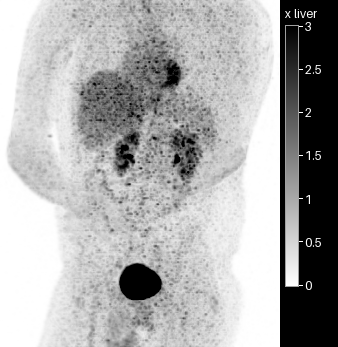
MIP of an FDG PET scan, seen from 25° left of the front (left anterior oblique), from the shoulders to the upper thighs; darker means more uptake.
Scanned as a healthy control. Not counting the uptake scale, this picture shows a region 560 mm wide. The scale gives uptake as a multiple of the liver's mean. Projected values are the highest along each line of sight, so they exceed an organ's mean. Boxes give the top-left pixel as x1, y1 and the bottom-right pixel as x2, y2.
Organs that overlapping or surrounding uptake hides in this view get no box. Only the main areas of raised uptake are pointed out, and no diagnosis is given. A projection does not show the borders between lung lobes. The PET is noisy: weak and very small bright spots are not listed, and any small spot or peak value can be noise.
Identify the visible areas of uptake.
Organs that stand out:
- Heart: x1=113 y1=41 x2=184 y2=99; peak over 3 x liver, where the scale ends
- Liver: x1=76 y1=70 x2=181 y2=154; projected value about 1.6 x the liver's mean
- Spleen: x1=166 y1=89 x2=217 y2=152; projected value about 1.2 x the liver's mean
- Left kidney: x1=161 y1=124 x2=204 y2=182; peak over 3 x liver, where the scale ends
- Right kidney: x1=110 y1=122 x2=144 y2=177; peak over 3 x liver, where the scale ends
- Urinary bladder: x1=117 y1=263 x2=163 y2=302; peak over 3 x liver, where the scale ends